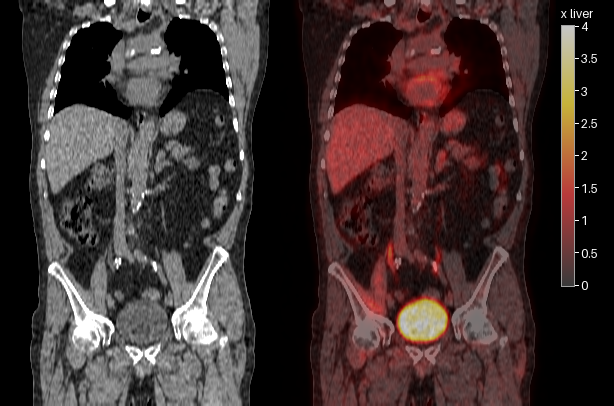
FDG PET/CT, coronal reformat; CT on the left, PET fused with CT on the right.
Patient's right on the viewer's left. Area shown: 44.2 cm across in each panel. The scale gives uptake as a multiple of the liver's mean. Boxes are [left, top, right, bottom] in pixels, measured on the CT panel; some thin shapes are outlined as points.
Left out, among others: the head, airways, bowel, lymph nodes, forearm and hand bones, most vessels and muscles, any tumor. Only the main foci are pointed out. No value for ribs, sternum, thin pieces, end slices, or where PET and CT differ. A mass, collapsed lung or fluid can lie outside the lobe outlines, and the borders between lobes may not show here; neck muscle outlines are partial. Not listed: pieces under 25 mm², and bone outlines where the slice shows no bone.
The plane lies in the middle of the trunk.
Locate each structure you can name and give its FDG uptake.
| Structure | Location | Uptake |
|---|---|---|
| left adrenal gland | [154, 150, 170, 171] | - |
| urinary bladder | [116, 303, 167, 343] | peak above 4 times the liver's mean, the top of the scale |
| liver | [46, 103, 119, 193] and [128, 128, 129, 133] | mean uptake on this slice 1.0 times the whole liver's mean |
| left lower lobe | outline 206,75 224,78 227,87 227,99 219,90 212,90 211,86 196,86 195,90 187,90 179,102 176,102 172,108 168,108 164,115 160,115 161,106 164,105 173,87 177,87 178,84 184,84 185,81 205,78 | mean uptake 0.3 times the liver's |
| right lower lobe | [54, 97, 126, 115] | - |
| right middle lobe | [55, 69, 114, 102] | mean uptake 0.2 times the liver's |
| left upper lobe | [165, 19, 224, 86] | mean uptake 0.2 times the liver's |
| right upper lobe | [61, 22, 120, 71] | mean uptake 0.2 times the liver's |
| pancreas | [168, 141, 190, 158] | mean uptake 0.6 times the liver's |
| stomach | [160, 109, 186, 136] | mean uptake 0.9 times the liver's |
| left thyroid lobe | [154, 12, 156, 15] | - |
| left atrium | [127, 75, 158, 105] | mean uptake 1.0 times the liver's |
| aorta | [130, 119, 153, 211] and [130, 37, 161, 52] and [127, 228, 132, 233] | mean uptake 0.7 times the liver's |
| left iliac artery | outline 151,259 152,262 155,262 156,265 159,265 159,268 161,269 166,283 163,283 163,281 160,280 157,272 154,271 and [168, 290, 171, 296] | - |
| left common iliac artery | [135, 250, 148, 261] | - |
| right iliac artery | [113, 259, 120, 268] and [107, 294, 110, 299] | - |
| left common iliac vein | [123, 247, 133, 261] | - |
| left external iliac vein | [165, 297, 172, 305] | - |
| right common iliac vein | [115, 247, 122, 255] | - |
| right iliac vein | [108, 300, 112, 308] | - |
| inferior vena cava | [113, 119, 127, 243] | mean uptake 0.6 times the liver's |
| portal and splenic vein | [166, 147, 170, 149] | - |
| pulmonary artery | [127, 56, 167, 71] | mean uptake 0.7 times the liver's |
| left gluteus medius | [220, 262, 241, 321] | mean uptake 0.3 times the liver's |
| right gluteus medius | [46, 287, 58, 321] | mean uptake 0.4 times the liver's |
| left gluteus minimus | [209, 275, 225, 324] | mean uptake 0.3 times the liver's |
| right gluteus minimus | [54, 278, 69, 321] | mean uptake 0.3 times the liver's |
| left iliopsoas | [164, 253, 210, 305] and [201, 350, 211, 361] | mean uptake 0.3 times the liver's |
| right iliopsoas | [70, 262, 105, 314] and [68, 353, 84, 368] | mean uptake 1.0 times the liver's |
| left ilium and acetabulum | outline 216,247 221,247 227,253 227,258 224,259 212,275 205,300 205,318 198,318 198,315 194,314 193,318 190,318 186,324 181,324 178,328 180,336 175,336 171,321 174,312 184,306 185,303 188,303 195,293 198,284 209,268 | mean uptake 0.3 times the liver's |
| left pubic bone | [145, 344, 159, 364] | - |
| right ilium and acetabulum | outline 52,262 58,262 63,274 66,275 71,286 76,290 77,296 80,297 85,308 89,312 93,312 94,315 102,315 103,319 107,319 110,322 113,328 110,343 102,343 102,337 99,333 95,333 94,330 88,330 87,327 78,327 75,324 75,315 64,284 61,283 58,277 48,271 | mean uptake 0.5 times the liver's |
| right pubic bone | [126, 347, 141, 361] | - |
| left clavicle | [176, 0, 184, 2] | - |
| right clavicle | [105, 0, 114, 5] | - |
| left femur | [182, 315, 226, 346] | mean uptake 0.1 times the liver's |
| right femur | [72, 325, 99, 349] | mean uptake 0.2 times the liver's |
| right ribs | [101, 16, 110, 21] and [82, 22, 89, 27] and [70, 28, 76, 33] and [63, 44, 69, 49] and [59, 56, 63, 65] and [55, 72, 59, 80] and [51, 91, 55, 99] and [48, 109, 52, 118] and [45, 131, 48, 140] and [41, 159, 44, 168] | - |
| left ribs | [179, 16, 188, 18] and [201, 19, 207, 24] and [209, 25, 216, 30] and [217, 34, 222, 40] and [221, 47, 225, 55] and [223, 62, 227, 71] and [226, 78, 230, 86] and [230, 97, 233, 105] and [234, 119, 237, 130] and [240, 150, 243, 158] | - |